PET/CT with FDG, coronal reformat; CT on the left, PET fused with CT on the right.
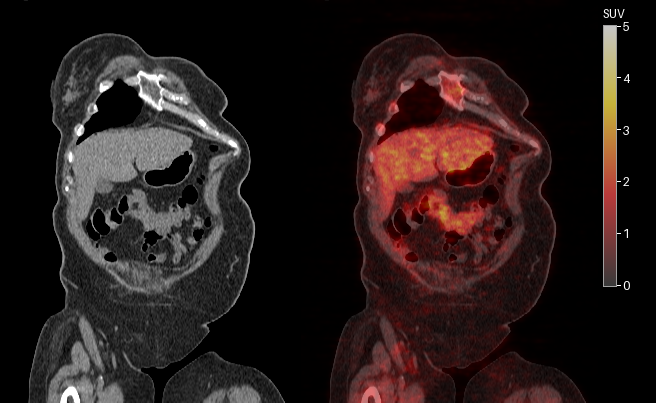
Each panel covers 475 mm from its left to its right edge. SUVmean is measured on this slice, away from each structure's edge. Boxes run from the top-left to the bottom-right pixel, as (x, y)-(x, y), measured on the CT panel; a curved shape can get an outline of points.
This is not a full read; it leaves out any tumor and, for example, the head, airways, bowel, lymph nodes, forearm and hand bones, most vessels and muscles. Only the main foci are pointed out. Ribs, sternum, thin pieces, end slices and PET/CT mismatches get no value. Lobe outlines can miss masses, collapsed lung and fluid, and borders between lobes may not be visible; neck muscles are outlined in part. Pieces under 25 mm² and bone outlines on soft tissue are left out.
The plane lies in the front part of the trunk.
Outlined structures:
- Gallbladder: (95, 178)-(111, 192); SUVmean 1.4
- Liver: (72, 127)-(191, 218); SUVmean 2.0
- Right middle lobe: (79, 92)-(139, 141); SUVmean 0.4
- Right upper lobe: (103, 84)-(131, 95)
- Stomach: (143, 150)-(194, 186); SUVmean 0.9
- Right femur: (60, 386)-(78, 402); SUVmean 1.3
- Sternum: (137, 71)-(162, 110)
- Right ribs: (100, 86)-(101, 91) and (87, 105)-(95, 113) and (75, 126)-(81, 134)